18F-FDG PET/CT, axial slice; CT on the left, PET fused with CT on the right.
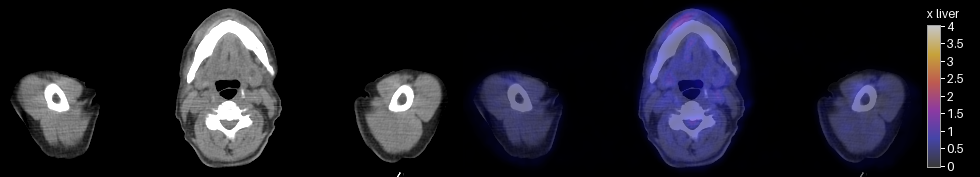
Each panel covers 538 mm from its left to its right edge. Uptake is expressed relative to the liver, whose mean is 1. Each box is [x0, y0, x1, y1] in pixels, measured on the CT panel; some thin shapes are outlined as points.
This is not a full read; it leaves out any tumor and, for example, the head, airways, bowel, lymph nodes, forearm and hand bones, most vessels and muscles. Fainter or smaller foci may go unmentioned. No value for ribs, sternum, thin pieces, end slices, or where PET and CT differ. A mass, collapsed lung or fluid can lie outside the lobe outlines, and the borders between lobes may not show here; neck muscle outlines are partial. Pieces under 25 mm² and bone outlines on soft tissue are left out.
Level of the middle cervical spine.
Outlined structures:
Left humerus: [389, 86, 413, 111]; mean uptake 0.4 times the liver's
Right humerus: [45, 84, 68, 111]; mean uptake 0.3 times the liver's
Cervical vertebrae (parts of two levels): [223, 102, 235, 108] and [206, 106, 250, 139]